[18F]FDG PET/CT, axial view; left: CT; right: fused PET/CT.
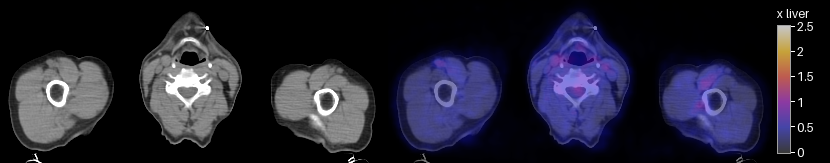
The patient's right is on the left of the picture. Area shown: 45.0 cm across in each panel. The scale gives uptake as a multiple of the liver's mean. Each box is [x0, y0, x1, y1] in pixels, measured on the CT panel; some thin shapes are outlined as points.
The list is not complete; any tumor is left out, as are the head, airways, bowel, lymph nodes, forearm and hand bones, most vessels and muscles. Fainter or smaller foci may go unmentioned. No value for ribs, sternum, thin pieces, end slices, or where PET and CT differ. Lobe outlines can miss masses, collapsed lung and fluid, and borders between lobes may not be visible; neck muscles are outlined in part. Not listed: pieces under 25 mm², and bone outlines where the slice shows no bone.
Level of the middle cervical spine.
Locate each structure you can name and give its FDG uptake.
| Structure | Location | Uptake |
|---|---|---|
| left humerus | [315, 88, 337, 114] | mean uptake 0.3 times the liver's |
| right humerus | [46, 79, 67, 106] | mean uptake 0.2 times the liver's |
| cervical vertebrae (parts of two levels) | [182, 70, 188, 73] and [166, 74, 211, 106] | - |